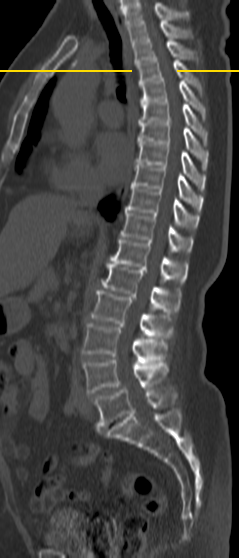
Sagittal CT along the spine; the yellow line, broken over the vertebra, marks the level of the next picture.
The slice is at T4.
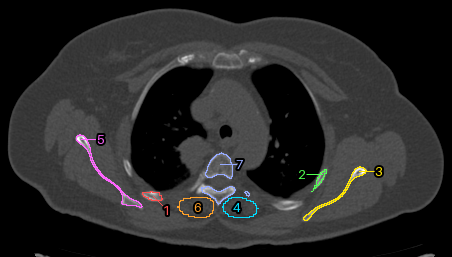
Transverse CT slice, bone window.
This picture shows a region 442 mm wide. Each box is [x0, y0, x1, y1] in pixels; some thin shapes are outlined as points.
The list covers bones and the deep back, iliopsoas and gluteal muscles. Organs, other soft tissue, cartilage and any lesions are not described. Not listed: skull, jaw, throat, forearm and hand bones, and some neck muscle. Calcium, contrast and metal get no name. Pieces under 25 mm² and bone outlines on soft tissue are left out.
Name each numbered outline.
1: right rib 4
2: left rib 3
3: left scapula
4: left paraspinal muscles
5: right scapula
6: right paraspinal muscles
7: T4
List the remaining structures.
Left rib 2: [300, 78, 319, 114]
Left rib 4: [273, 200, 301, 210]
Right rib 2: outline 177,57 181,57 181,65 176,65 160,74 150,84 133,119 134,108 145,90 146,84 157,72
Right rib 3: [123, 160, 132, 176]
Right rib 5: [187, 174, 203, 191]
Sternum: [212, 51, 243, 68]